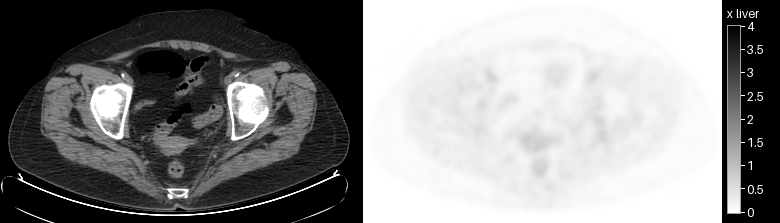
18F-FDG PET/CT, axial slice; CT on the left, PET in inverted gray scale on the right.
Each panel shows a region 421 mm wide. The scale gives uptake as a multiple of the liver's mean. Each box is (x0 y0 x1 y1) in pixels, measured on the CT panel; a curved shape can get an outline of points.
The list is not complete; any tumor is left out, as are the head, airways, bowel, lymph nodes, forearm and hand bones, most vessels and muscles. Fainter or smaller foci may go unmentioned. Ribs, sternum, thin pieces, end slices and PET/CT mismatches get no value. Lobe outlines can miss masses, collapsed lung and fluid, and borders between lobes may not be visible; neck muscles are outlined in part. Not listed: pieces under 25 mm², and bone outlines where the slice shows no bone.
Pelvis.
Left external iliac or femoral artery: (232 70 239 76). Right external iliac or femoral artery at (121 72 126 77). The left external iliac or femoral vein is at (224 74 233 84). Right external iliac or femoral vein: (125 75 132 85). Left gluteus maximus outline 298,132 302,132 302,139 299,148 292,155 249,170 213,188 202,188 208,176 220,166: about 0.2 x liver. Right gluteus maximus, outline 52,132 119,157 148,181 156,193 148,194 116,176 65,157 54,145, about 0.3 x liver. Left gluteus medius (274 89 311 136): about 0.2 x liver. Right gluteus medius, (42 91 78 134), about 0.3 x liver. The left gluteus minimus is at outline 282,82 286,85 287,91 279,114 271,128 262,131 276,100 277,87. The right gluteus minimus is at outline 74,87 78,89 98,126 98,131 86,126 76,110 72,99, about 0.3 x liver. Left iliopsoas muscle, (240 66 280 83), about 0.3 x liver. Right iliopsoas muscle, (81 67 119 84), about 0.3 x liver. Left iliac bone and acetabulum (227 82 267 139): about 0.4 x liver. Right iliac bone and acetabulum (91 83 131 138): about 0.4 x liver. The coccyx or lowest sacrum is at (167 189 187 197). Left femur at (239 93 259 118).